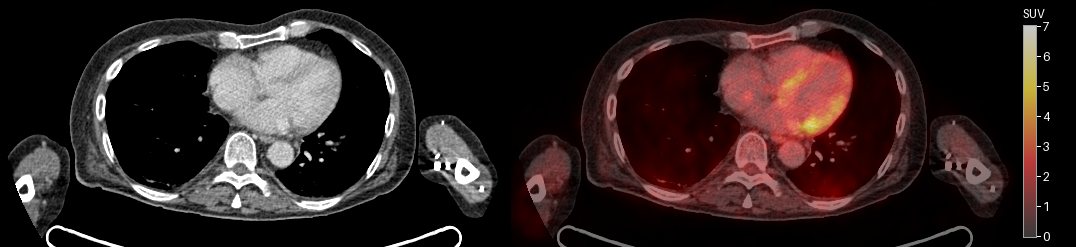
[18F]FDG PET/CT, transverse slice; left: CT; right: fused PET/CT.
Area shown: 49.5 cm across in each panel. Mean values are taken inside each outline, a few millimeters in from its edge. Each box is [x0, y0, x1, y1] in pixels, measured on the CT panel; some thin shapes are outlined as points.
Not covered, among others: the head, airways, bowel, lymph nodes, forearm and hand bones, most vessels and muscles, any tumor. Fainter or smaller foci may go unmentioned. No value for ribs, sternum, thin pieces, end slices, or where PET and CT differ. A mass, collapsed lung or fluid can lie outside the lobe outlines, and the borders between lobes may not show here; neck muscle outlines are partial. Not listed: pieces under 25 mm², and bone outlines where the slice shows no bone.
Chest.
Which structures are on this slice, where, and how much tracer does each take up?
| Structure | Location | Uptake |
|---|---|---|
| lower lobe of the left lung | [277, 106, 388, 197] | mean SUV 0.9 |
| lower lobe of the right lung | [106, 83, 227, 188] | mean SUV 0.7 |
| middle lobe of the right lung | [112, 41, 214, 105] | mean SUV 0.4 |
| upper lobe of the left lung | [308, 31, 388, 123] | mean SUV 0.4 |
| heart muscle | outline 317,57 333,58 340,64 344,71 344,93 330,119 314,130 300,131 295,124 316,117 331,100 335,88 331,67 315,66 290,86 274,86 267,91 266,87 298,64 | mean SUV 3.3 |
| left atrium | [240, 98, 293, 131] | mean SUV 2.2 |
| right atrium | [208, 58, 259, 113] | mean SUV 1.6 |
| left ventricle | [266, 66, 334, 123] | mean SUV 2.2 |
| right ventricle | [237, 44, 317, 88] | mean SUV 1.7 |
| aorta | [268, 141, 293, 168] | mean SUV 1.7 |
| left paraspinal muscles | [241, 188, 285, 210] | mean SUV 0.9 |
| right paraspinal muscles | [191, 184, 231, 205] | mean SUV 0.8 |
| left humerus | [454, 158, 478, 183] | mean SUV 0.5 |
| right humerus | [16, 174, 34, 201] | mean SUV 0.7 |
| sternum | [236, 27, 282, 47] | - |
| vertebrae (parts of two levels) | [224, 132, 256, 170] and outline 228,171 238,177 254,172 261,180 267,181 270,193 266,196 253,182 235,187 228,180 218,180 209,185 217,175 and [232, 194, 239, 207] | mean SUV 1.6 |
| right ribs | [138, 40, 157, 50] and [106, 60, 120, 79] and [97, 95, 105, 120] and [103, 134, 113, 162] and [134, 186, 177, 200] | - |
| left ribs | [354, 41, 370, 56] and [385, 71, 393, 93] and [385, 114, 393, 136] and [366, 155, 379, 179] and [300, 198, 339, 209] | - |